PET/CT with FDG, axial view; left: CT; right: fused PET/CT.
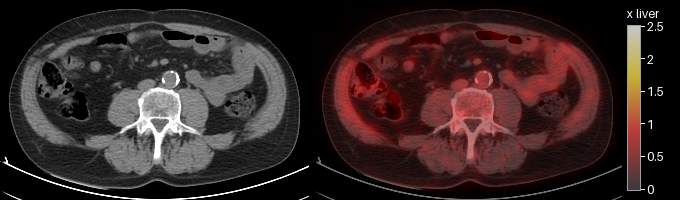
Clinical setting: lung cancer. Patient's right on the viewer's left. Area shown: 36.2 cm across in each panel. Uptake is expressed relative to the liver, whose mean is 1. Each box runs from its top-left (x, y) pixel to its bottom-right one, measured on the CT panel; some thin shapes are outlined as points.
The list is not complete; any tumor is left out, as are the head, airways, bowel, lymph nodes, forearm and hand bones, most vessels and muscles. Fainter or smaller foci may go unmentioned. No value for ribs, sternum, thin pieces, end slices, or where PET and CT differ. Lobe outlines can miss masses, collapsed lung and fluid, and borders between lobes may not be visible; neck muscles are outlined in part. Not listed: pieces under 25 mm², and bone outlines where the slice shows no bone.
Abdominal level.
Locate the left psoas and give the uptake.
At (181, 90) to (206, 127); mean uptake 0.4 times the liver's.
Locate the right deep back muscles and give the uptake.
At (106, 136) to (153, 172); mean uptake 0.4 times the liver's.
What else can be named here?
Right psoas: (110, 91) to (137, 125); mean uptake 0.5 times the liver's
Inferior vena cava: (138, 79) to (154, 90)
Vertebra: outline (155, 88) (171, 90) (177, 94) (180, 122) (199, 133) (182, 131) (180, 134) (167, 128) (159, 145) (157, 158) (154, 157) (155, 135) (151, 128) (147, 127) (141, 133) (136, 127) (121, 132) (139, 118) (138, 102) (141, 96); mean uptake 0.7 times the liver's
Left deep back muscles: (164, 137) to (210, 172); mean uptake 0.3 times the liver's
Aorta: (161, 70) to (178, 86); mean uptake 0.7 times the liver's